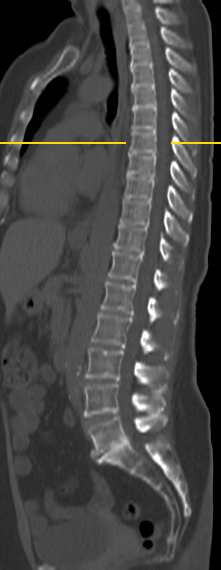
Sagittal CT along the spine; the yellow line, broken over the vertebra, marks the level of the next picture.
The line runs through the body of T7.
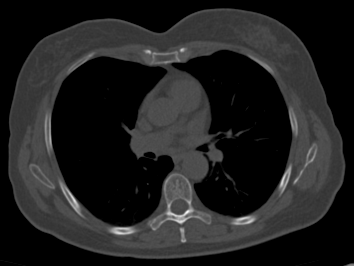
Transverse CT slice, bone window.
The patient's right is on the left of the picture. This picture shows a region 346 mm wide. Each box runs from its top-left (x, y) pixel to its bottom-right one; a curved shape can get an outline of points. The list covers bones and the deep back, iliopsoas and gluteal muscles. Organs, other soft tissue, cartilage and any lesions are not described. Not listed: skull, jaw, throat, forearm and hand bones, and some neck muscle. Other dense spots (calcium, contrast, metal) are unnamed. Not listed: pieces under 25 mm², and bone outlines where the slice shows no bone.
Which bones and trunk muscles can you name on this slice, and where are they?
The part of T6 is at (179, 226) to (184, 241). T7 vertebra: outline (172, 174) (186, 177) (191, 185) (191, 205) (211, 217) (209, 224) (192, 216) (183, 222) (167, 219) (157, 229) (150, 227) (153, 219) (167, 208) (164, 183). Left 4th rib: (248, 54) to (274, 75). The left 5th rib is at (289, 108) to (297, 135). The left 6th rib is at (279, 165) to (291, 196). The left 7th rib is at (232, 216) to (255, 224). The right 4th rib is at (67, 54) to (92, 73). Right 5th rib at (45, 114) to (52, 155). Right 6th rib: (59, 180) to (84, 218). Right 7th rib at (110, 226) to (138, 233). The sternum is at (149, 51) to (181, 63). Left scapula at (296, 144) to (317, 180). The right scapula is at (30, 165) to (53, 187). The left deep back muscles are at (187, 220) to (220, 239). The right deep back muscles are at (144, 223) to (178, 244).